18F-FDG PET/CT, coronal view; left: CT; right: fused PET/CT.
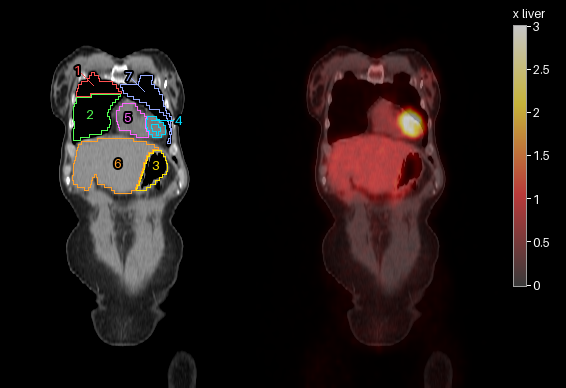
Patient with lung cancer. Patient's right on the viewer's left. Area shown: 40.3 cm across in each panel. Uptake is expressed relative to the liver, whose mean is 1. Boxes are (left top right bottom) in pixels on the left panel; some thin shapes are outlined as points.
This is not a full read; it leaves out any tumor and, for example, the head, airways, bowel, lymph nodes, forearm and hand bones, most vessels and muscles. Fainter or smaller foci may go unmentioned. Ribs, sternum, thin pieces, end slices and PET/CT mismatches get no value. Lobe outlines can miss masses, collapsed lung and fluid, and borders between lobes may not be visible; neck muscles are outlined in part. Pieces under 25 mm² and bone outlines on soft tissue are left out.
The plane lies in the front part of the trunk.
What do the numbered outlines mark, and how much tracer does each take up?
1: upper lobe of the right lung, about 0.2 x liver
2: middle lobe of the right lung, about 0.2 x liver
3: stomach with its contents, about 0.5 x liver
4: heart muscle, peak above the display maximum of 3 x liver
5: right ventricle, about 0.7 x liver
6: liver, mean uptake on this slice 1.0 times the whole liver's mean
7: upper lobe of the left lung, about 0.2 x liver
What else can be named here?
Left ventricle: (152 125 159 134)
Sternum: (111 66 127 83)
Right ribs: (79 72 85 80) and (72 94 75 102) and (70 119 72 127)
Left ribs: (155 78 159 83) and (164 100 167 109) and (172 119 175 127)